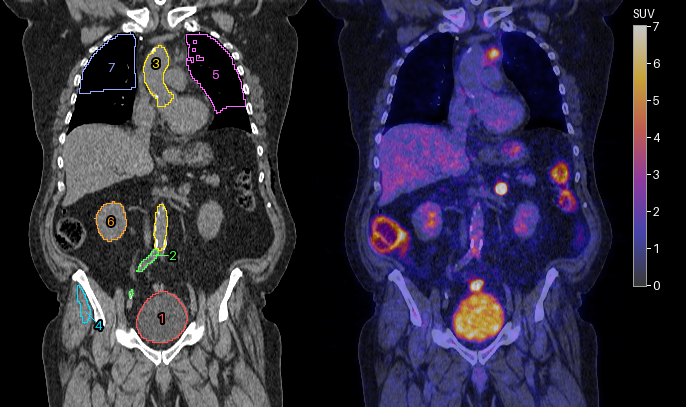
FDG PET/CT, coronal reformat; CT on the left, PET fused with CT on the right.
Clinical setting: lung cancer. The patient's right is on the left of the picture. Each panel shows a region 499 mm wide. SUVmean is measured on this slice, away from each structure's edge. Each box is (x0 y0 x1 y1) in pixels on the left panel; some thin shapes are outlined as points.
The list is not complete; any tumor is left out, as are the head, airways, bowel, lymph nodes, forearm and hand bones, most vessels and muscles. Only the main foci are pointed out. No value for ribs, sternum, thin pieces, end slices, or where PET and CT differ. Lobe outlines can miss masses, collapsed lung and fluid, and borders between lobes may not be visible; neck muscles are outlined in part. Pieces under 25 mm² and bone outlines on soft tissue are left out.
The plane lies in the middle of the trunk.
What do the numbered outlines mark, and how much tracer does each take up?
1: urinary bladder, peak over SUV 7, where the scale ends
2: right iliac artery, SUVmean about 1.9
3: aorta, SUVmean about 1.5
4: right gluteus minimus, SUVmean about 1.0
5: left upper lobe, SUVmean about 0.4
6: right kidney, SUVmean about 2.2
7: right upper lobe, SUVmean about 0.4
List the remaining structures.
Left kidney: (197 199 223 237); SUVmean about 2.2
Liver: (62 124 153 205); SUVmean about 2.2
Left lower lobe: (210 107 250 132); SUVmean about 0.2
Right lower lobe: (85 114 126 123) and (68 124 79 130)
Right middle lobe: (69 88 135 125); SUVmean about 0.4
Pancreas: (204 174 218 187); SUVmean about 1.6
Stomach: (167 143 212 166); SUVmean about 1.6; within 1 cm of its outline or inside it: peak SUV 4.2 in this picture
Myocardium: outline 185,94 192,94 203,99 209,113 206,123 199,130 192,134 175,134 169,130 168,122 173,128 187,129 195,126 202,117 202,109 199,104 193,100 181,100 179,98; SUVmean about 1.1
Left atrium: (164 109 172 121)
Right atrium: (132 94 156 128); SUVmean about 1.4
Left ventricle: (167 99 201 128); SUVmean about 1.9
Left iliac artery: (186 283 196 308)
Left common iliac artery: (159 251 163 260)
Left iliac vein: (190 306 195 314)
Right iliac vein: (127 298 132 308)
Inferior vena cava: (133 126 150 172) and (143 210 150 247); SUVmean about 1.6
Portal and splenic vein: (200 174 204 179) and (118 169 121 172)
Pulmonary artery: (164 68 184 87); SUVmean about 1.2
Right gluteus medius: (63 293 76 331); SUVmean about 0.9
Left gluteus minimus: (232 285 240 299) and (230 302 235 316)
Left iliopsoas: (197 278 229 357); SUVmean about 0.8
Right iliopsoas: (90 279 123 327) and (93 345 107 367); SUVmean about 0.9
Left hip bone: outline 193,321 199,326 203,324 203,335 191,344 183,344 170,361 164,363 162,351 166,351 176,343; SUVmean about 1.5
Left ilium: outline 233,268 239,268 241,275 232,285 231,292 226,300 226,318 219,322 220,304 230,286 230,274; SUVmean about 1.6
Right hip bone: outline 116,328 121,328 126,332 132,328 135,335 144,345 153,351 158,351 160,354 158,363 155,365 137,346 129,348 118,342 115,337; SUVmean about 1.5
Right ilium: outline 79,268 87,279 101,309 104,325 100,325 94,320 94,309 87,294 79,281 72,278; SUVmean about 1.5
Left clavicle: (168 6 195 27); SUVmean about 1.1
Right clavicle: (127 8 148 27); SUVmean about 1.7
Right ribs: (122 23 130 31) and (103 36 111 40) and (89 47 96 52) and (80 58 87 65) and (74 75 79 85) and (71 94 75 104) and (65 113 70 123) and (60 133 64 143) and (58 156 62 166) and (58 180 62 190)
Left ribs: (185 21 199 31) and (211 32 218 37) and (223 43 231 48) and (232 53 238 59) and (237 66 243 74) and (243 84 248 93) and (247 103 251 113) and (251 124 257 134) and (257 146 262 155) and (259 173 262 181)
Increased uptake in or close to the urinary bladder lies at (138 279 186 338); peak over SUV 7, where the scale ends. Increased uptake in or close to the right kidney lies at (112 219 117 224) and (113 212 118 217); brightest of these: peak SUV 5.4 in this picture.
A focus of increased uptake lies in the chest, left of the midline, next to the aorta, at (170 47 183 63); peak over SUV 7, where the scale ends.
There is also increased uptake at (59 216 90 250), (235 163 251 181), (55 229 64 243), (246 191 257 203) and (62 249 68 252) (highest among them: peak over SUV 7, where the scale ends), outside the named organs. Uptake is also increased at (179 182 190 194) (peak over SUV 7, where the scale ends).